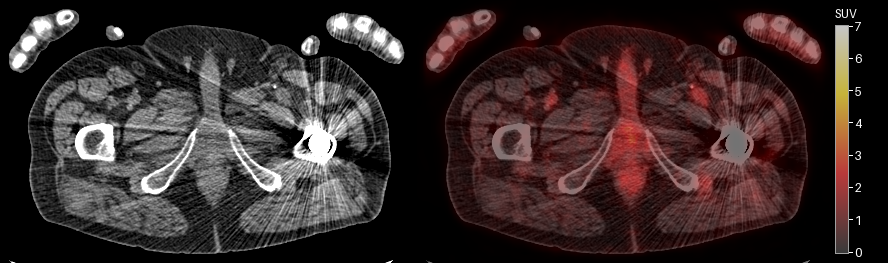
18F-FDG PET/CT, axial slice; CT on the left, PET fused with CT on the right.
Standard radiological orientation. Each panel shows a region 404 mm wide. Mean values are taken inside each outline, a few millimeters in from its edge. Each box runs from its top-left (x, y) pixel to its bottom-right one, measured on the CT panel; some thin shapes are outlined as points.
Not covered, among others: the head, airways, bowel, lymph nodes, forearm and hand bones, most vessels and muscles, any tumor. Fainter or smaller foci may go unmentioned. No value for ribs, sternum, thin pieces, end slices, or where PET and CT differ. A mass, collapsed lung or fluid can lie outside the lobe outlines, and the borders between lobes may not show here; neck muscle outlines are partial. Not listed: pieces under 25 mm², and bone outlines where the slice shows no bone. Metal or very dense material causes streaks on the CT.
The slice passes through the pelvis.
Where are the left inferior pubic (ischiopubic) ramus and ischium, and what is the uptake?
Outline (226, 130) (235, 134) (242, 149) (256, 164) (279, 174) (281, 186) (278, 189) (263, 189) (254, 180) (234, 152); SUVmean 0.8.
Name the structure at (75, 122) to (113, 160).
Right femur, SUVmean 0.5.
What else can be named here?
Right inferior pubic (ischiopubic) ramus and ischium: outline (196, 128) (192, 149) (172, 180) (161, 192) (145, 192) (142, 189) (143, 177) (172, 162); SUVmean 0.7
Left femur: (295, 122) to (335, 164); SUVmean 0.2
Left gluteus maximus: (243, 182) to (358, 232); SUVmean 0.7
Right gluteus maximus: (62, 177) to (184, 233); SUVmean 0.6